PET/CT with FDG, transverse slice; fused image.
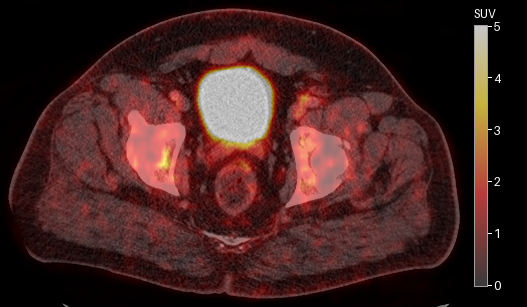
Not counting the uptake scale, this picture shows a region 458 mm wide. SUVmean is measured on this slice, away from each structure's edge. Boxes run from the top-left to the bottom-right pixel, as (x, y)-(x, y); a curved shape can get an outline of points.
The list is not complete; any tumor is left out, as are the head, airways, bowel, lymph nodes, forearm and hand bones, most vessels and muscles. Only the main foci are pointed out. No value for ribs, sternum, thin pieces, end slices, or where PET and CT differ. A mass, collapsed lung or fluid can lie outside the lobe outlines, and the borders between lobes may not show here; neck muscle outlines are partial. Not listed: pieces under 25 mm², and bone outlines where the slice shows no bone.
Pelvic level.
Outlined structures:
- Urinary bladder: (201, 70)-(267, 143); peak above SUV 5, the top of the scale
- Left external iliac or femoral artery: (306, 96)-(319, 106)
- Right external iliac or femoral artery: (169, 90)-(179, 100)
- Left external iliac or femoral vein: (288, 101)-(307, 118); SUVmean 1.9
- Right external iliac or femoral vein: (175, 95)-(190, 111)
- Left gluteus maximus: (252, 198)-(425, 277); SUVmean 0.5
- Right gluteus maximus: (43, 170)-(205, 272); SUVmean 0.6
- Left gluteus medius: (361, 155)-(417, 208)
- Right gluteus medius: (55, 116)-(108, 186); SUVmean 0.7
- Left gluteus minimus: outline (372, 138) (384, 141) (379, 160) (367, 181) (354, 194) (346, 195); SUVmean 0.8
- Right gluteus minimus: (101, 118)-(136, 180); SUVmean 0.8
- Left iliopsoas: (306, 98)-(372, 131); SUVmean 0.9
- Right iliopsoas: (118, 81)-(174, 121); SUVmean 0.9
- Left ilium and acetabulum: (286, 127)-(345, 208); SUVmean 1.7
- Right ilium and acetabulum: (127, 110)-(185, 195); SUVmean 1.7
- Sacrum: (206, 233)-(248, 246)
- Left femur: (312, 144)-(349, 178); SUVmean 1.0